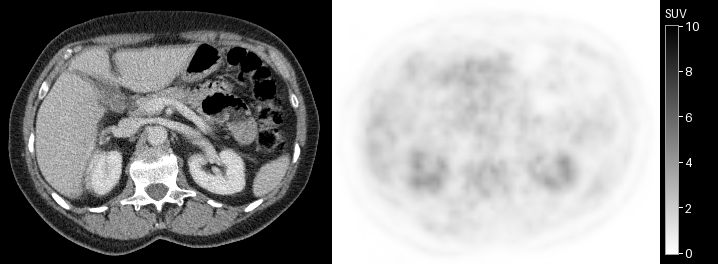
PET/CT with FDG, axial view; CT on the left, PET in inverted gray scale on the right.
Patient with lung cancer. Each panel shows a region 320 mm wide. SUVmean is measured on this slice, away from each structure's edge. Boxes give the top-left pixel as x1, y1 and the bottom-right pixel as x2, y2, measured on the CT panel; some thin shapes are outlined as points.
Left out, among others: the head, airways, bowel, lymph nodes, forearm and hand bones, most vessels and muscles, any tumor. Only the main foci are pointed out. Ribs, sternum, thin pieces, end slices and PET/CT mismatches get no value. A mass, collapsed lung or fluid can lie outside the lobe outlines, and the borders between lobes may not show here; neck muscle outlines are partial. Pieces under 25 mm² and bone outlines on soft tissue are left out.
Abdomen.
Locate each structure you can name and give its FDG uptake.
Structures:
- Left adrenal gland: x1=185 y1=131 x2=196 y2=141
- Gallbladder: x1=99 y1=82 x2=107 y2=85
- Left kidney: x1=188 y1=146 x2=244 y2=193; SUVmean 2.7
- Right kidney: x1=82 y1=146 x2=121 y2=195; SUVmean 2.8
- Liver: x1=36 y1=45 x2=195 y2=196; SUVmean 1.7
- Pancreas: x1=136 y1=86 x2=187 y2=113 and x1=204 y1=125 x2=209 y2=132; SUVmean 1.5
- Spleen: x1=253 y1=156 x2=289 y2=196
- Stomach: x1=181 y1=43 x2=224 y2=81; SUVmean 0.4
- Aorta: x1=148 y1=125 x2=167 y2=145; SUVmean 1.9
- Inferior vena cava: x1=113 y1=117 x2=140 y2=136; SUVmean 1.8
- Portal and splenic vein: outline 154,99 183,103 200,117 204,127 182,115 172,104 165,105 158,112 150,112 145,106
- Left deep back muscles: x1=167 y1=200 x2=230 y2=233; SUVmean 0.8
- Right deep back muscles: x1=87 y1=208 x2=155 y2=236; SUVmean 1.1
- Left psoas: x1=181 y1=174 x2=184 y2=182
- Right psoas: x1=127 y1=180 x2=132 y2=189
- Vertebra: x1=122 y1=156 x2=195 y2=210; SUVmean 2.2
- Right ribs: x1=39 y1=84 x2=46 y2=98 and x1=28 y1=134 x2=33 y2=150 and x1=53 y1=194 x2=67 y2=209 and x1=90 y1=207 x2=106 y2=212
- Left ribs: x1=291 y1=94 x2=297 y2=105 and x1=294 y1=145 x2=298 y2=161 and x1=245 y1=200 x2=261 y2=210 and x1=208 y1=200 x2=221 y2=206